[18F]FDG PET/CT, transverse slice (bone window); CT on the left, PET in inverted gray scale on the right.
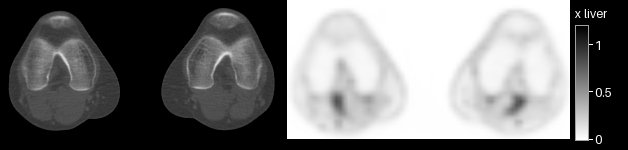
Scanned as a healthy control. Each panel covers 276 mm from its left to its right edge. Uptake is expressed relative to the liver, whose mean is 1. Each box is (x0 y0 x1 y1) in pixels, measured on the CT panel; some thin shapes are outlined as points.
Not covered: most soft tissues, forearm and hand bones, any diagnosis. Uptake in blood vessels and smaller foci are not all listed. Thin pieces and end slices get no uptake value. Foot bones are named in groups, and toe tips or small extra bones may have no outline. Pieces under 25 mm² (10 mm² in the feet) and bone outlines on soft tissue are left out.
At or near the knees.
| Structure | Location | Uptake |
|---|---|---|
| left femur | (186 35 262 89) | mean uptake 0.1 times the liver's |
| right femur | (21 37 96 91) | mean uptake 0.1 times the liver's |
| left patella | (211 11 241 28) | mean uptake 0.1 times the liver's |
| right patella | (45 15 71 27) | - |